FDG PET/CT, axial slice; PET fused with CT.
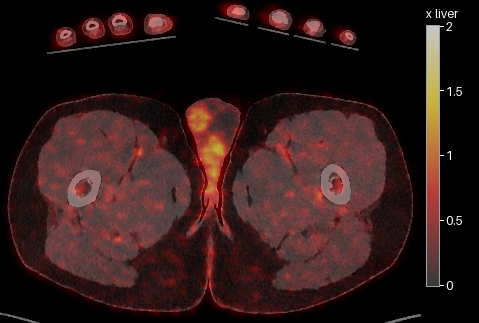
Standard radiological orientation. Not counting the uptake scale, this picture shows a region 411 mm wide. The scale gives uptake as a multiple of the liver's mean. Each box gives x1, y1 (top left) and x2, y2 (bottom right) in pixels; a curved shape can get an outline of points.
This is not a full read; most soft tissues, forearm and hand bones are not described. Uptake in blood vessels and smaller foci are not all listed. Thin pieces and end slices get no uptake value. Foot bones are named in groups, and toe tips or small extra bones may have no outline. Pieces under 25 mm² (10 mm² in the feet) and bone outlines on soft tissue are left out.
The slice passes through the thighs.
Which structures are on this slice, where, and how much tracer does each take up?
Left gluteus maximus, x1=285 y1=219 x2=364 y2=286, mean uptake 0.2 times the liver's. Right gluteus maximus x1=51 y1=219 x2=130 y2=283: mean uptake 0.2 times the liver's. Left femur x1=320 y1=163 x2=351 y2=203: mean uptake 0.3 times the liver's. Right femur x1=68 y1=169 x2=101 y2=206: mean uptake 0.3 times the liver's.
An area of increased uptake lies between the thighs, covering x1=201 y1=135 x2=224 y2=193; peak uptake 1.5 times the liver's mean.